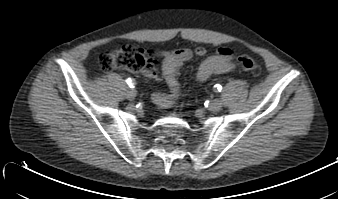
Axial CT, soft-tissue window.
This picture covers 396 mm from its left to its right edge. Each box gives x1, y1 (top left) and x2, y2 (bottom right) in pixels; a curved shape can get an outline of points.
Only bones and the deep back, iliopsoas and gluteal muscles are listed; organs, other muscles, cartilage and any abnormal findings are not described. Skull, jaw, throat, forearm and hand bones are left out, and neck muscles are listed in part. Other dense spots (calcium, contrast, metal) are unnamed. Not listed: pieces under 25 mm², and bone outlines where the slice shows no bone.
Pelvic level.
| Structure | Location |
|---|---|
| left iliac bone | outline 292,70 296,70 298,74 281,91 276,105 254,121 215,162 207,167 195,168 223,118 244,114 256,108 |
| right iliac bone | outline 57,59 68,65 82,90 92,101 99,106 117,110 137,166 118,153 94,119 73,99 |
| sacrum | x1=120 y1=113 x2=221 y2=171 |
| left paraspinal muscles | x1=173 y1=161 x2=191 y2=175 |
| right paraspinal muscles | x1=142 y1=157 x2=162 y2=173 |
| left gluteus maximus | outline 280,141 286,142 285,148 270,158 225,174 204,176 235,154 259,150 |
| right gluteus maximus | outline 50,130 64,131 96,145 122,160 130,172 116,172 72,155 50,138 |
| left gluteus medius | outline 301,90 308,94 310,101 309,117 301,131 232,150 255,129 283,112 |
| right gluteus medius | outline 40,76 48,78 62,102 90,123 100,133 102,141 87,138 69,128 44,124 36,118 32,110 31,94 34,83 |
| left gluteus minimus | outline 293,80 297,82 297,88 284,107 269,119 256,124 258,119 276,106 282,91 |
| right gluteus minimus | outline 52,66 59,71 68,92 86,115 71,107 61,96 49,72 |
| left iliopsoas muscle | x1=220 y1=71 x2=285 y2=113 |
| right iliopsoas muscle | x1=73 y1=64 x2=125 y2=106 |